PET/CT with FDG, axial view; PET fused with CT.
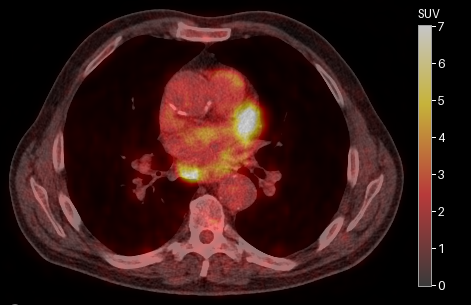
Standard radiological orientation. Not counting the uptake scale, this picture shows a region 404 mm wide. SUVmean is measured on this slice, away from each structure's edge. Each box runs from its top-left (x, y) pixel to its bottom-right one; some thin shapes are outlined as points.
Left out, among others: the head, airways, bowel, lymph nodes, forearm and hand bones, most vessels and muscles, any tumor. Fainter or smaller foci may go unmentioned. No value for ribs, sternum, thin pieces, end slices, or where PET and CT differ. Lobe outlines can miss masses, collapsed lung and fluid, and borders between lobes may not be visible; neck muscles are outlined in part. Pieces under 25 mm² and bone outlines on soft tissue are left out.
Chest.
Left lower lobe (236, 163) to (346, 255) and (239, 169) to (256, 186): SUVmean 0.5. The right lower lobe is at (63, 116) to (196, 254), SUVmean 0.6. The right middle lobe is at (68, 50) to (161, 152), SUVmean 0.4. Left upper lobe, (210, 36) to (347, 169), SUVmean 0.3. Right upper lobe (117, 36) to (203, 89): SUVmean 0.3. Left atrium (179, 127) to (233, 162): SUVmean 2.9. The aorta is at (165, 72) to (209, 114) and (217, 175) to (255, 211), SUVmean 2.1. The main pulmonary artery is at (211, 72) to (243, 108), SUVmean 2.5. Left deep back muscles, (211, 256) to (253, 279), SUVmean 1.1. Right deep back muscles, (159, 255) to (199, 277), SUVmean 1.0. The left scapula is at outline (380, 176) (382, 176) (382, 182) (379, 190) (355, 225) (347, 230) (364, 202) (368, 185). The right scapula is at outline (32, 179) (46, 191) (50, 213) (64, 235) (57, 232) (36, 198) (31, 186). Sternum at (178, 24) to (231, 41). Vertebrae (parts of two levels), (174, 195) to (240, 260) and (201, 261) to (207, 274), SUVmean 1.8. The right ribs are at (85, 38) to (119, 75) and (53, 135) to (62, 171) and (60, 195) to (79, 231) and (165, 241) to (177, 251) and (105, 249) to (163, 268). Left ribs at (316, 66) to (343, 105) and (347, 150) to (358, 186) and (317, 218) to (343, 249) and outline (227, 224) (236, 236) (250, 246) (274, 258) (292, 261) (295, 265) (276, 269) (250, 262) (237, 239) (227, 234).
A focus of increased uptake lies in the chest, near the midline, next to the right lower lobe, at (177, 170) to (209, 182); peak above SUV 7, the top of the scale. A focus of increased uptake lies in the chest, left of the midline, at (214, 141) to (253, 176); peak SUV 5.4 in this picture.